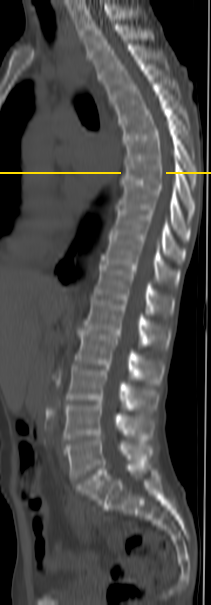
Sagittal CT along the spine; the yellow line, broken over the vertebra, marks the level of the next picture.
The line runs through the body of T8.
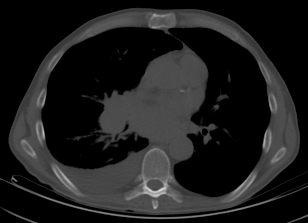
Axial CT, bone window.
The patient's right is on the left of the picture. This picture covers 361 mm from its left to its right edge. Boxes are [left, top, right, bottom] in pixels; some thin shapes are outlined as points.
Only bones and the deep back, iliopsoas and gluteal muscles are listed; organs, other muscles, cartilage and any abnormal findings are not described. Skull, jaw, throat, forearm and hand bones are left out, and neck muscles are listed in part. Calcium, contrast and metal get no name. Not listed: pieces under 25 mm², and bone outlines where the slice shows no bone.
Part of T7 at [152, 199, 157, 208]. T8 vertebra at [125, 149, 181, 201]. Left 5th rib at [259, 63, 270, 83]. Left 6th rib at [269, 95, 276, 113]. The left 7th rib is at [263, 129, 271, 152]. Left 8th rib: outline 253,171 255,172 253,180 238,196 229,201 222,201 241,185. Right 5th rib at [48, 52, 61, 70]. The right 6th rib is at [37, 90, 45, 108]. The right 7th rib is at [36, 121, 44, 145]. Right 8th rib at outline 52,165 55,165 82,195 78,195 69,189 58,178. The sternum is at [149, 13, 175, 28]. The left scapula is at [271, 148, 285, 162]. Right scapula: [21, 140, 36, 157]. Left deep back muscles: [159, 197, 185, 210]. The right deep back muscles are at [120, 196, 150, 209].